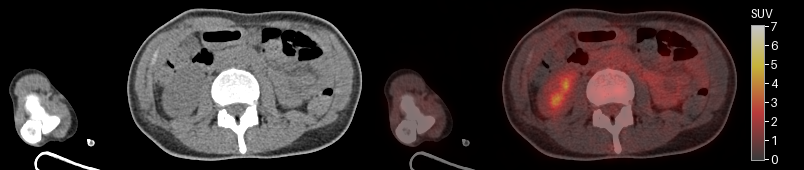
FDG PET/CT, axial slice; left: CT; right: fused PET/CT.
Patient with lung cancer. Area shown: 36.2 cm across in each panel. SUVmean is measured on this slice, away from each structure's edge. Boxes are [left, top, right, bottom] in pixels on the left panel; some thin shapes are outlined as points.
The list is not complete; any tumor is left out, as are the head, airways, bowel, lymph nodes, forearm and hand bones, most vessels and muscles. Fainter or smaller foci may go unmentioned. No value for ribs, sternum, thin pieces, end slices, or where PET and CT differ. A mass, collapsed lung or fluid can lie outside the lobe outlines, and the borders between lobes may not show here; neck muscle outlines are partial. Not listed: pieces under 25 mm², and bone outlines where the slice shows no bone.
Abdominal level.
[{"structure": "gallbladder", "location": "[183, 38, 197, 51]"}, {"structure": "right kidney", "location": "[164, 86, 196, 114]", "uptake": "SUVmean 2.5"}, {"structure": "stomach", "location": "[247, 29, 259, 41]"}, {"structure": "aorta", "location": "[237, 54, 249, 65]"}, {"structure": "left deep back muscles", "location": "[247, 120, 299, 150]", "uptake": "SUVmean 0.5"}, {"structure": "right deep back muscles", "location": "[177, 125, 236, 151]", "uptake": "SUVmean 0.5"}, {"structure": "left psoas", "location": "[258, 74, 274, 108]"}, {"structure": "right psoas", "location": "[200, 82, 209, 113]"}, {"structure": "right humerus", "location": "[24, 101, 59, 133]"}, {"structure": "vertebrae (parts of two levels)", "location": "[211, 70, 258, 124] and [218, 110, 224, 126] and outline 244,114 249,116 252,126 248,126 241,133 246,148 244,152 241,152 238,133 230,127 222,126 222,123 225,116 229,116 232,117 233,124 240,127 241,117", "uptake": "SUVmean 1.5"}]